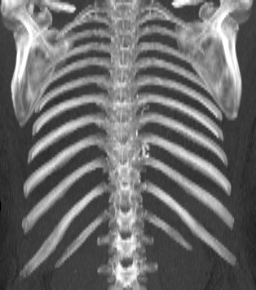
CT, coronal projection of the back half of the rib cage (maximum intensity).
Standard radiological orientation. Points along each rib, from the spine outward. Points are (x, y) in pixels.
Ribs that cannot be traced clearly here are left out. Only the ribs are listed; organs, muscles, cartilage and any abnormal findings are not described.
Right 1st rib: (94, 8)
Right 2nd rib: (94, 18) (72, 25)
Right 3rd rib: (95, 32) (75, 37)
Right 4th rib: (95, 46) (74, 51)
Right 5th rib: (95, 60) (73, 66) (52, 80)
Right 6th rib: (93, 79) (72, 85) (51, 95)
Right 7th rib: (92, 97) (71, 104) (51, 113)
Right 8th rib: (92, 118) (72, 126) (51, 138)
Right 9th rib: (93, 139) (73, 150) (53, 163)
Right 10th rib: (94, 163) (74, 176) (54, 193)
Right 11th rib: (96, 191) (75, 209) (55, 236)
Right 12th rib: (96, 222) (76, 243) (57, 263)
Left 1st rib: (152, 5)
Left 2nd rib: (152, 15)
Left 3rd rib: (153, 29) (174, 34)
Left 4th rib: (153, 45) (174, 52)
Left 5th rib: (153, 61) (173, 68) (193, 78)
Left 6th rib: (151, 79) (172, 85) (192, 94)
Left 7th rib: (151, 96) (171, 104) (192, 112)
Left 8th rib: (151, 116) (172, 124) (193, 135)
Left 9th rib: (151, 138) (173, 147) (194, 160)
Left 10th rib: (152, 161) (174, 174) (196, 190)
Left 11th rib: (154, 189) (175, 205) (197, 227)
Left 12th rib: (155, 220) (176, 235)